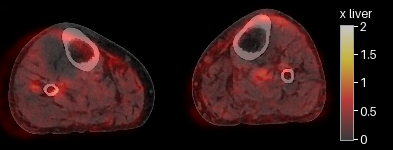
18F-FDG PET/CT, axial slice; PET fused with CT.
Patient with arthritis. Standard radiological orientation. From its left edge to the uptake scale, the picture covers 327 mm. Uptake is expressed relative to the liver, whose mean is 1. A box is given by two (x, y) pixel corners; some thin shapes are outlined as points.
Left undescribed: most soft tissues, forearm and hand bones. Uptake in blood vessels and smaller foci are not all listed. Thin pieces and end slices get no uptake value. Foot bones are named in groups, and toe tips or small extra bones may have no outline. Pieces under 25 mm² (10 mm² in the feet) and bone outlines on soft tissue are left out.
The slice passes through the lower legs.
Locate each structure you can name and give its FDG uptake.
| Structure | Location | Uptake |
|---|---|---|
| left fibula | (281, 68)-(294, 82) | - |
| right fibula | (43, 83)-(58, 94) | - |
| left tibia | (234, 14)-(271, 59) | mean uptake 0.2 times the liver's |
| right tibia | (62, 26)-(99, 71) | mean uptake 0.4 times the liver's |